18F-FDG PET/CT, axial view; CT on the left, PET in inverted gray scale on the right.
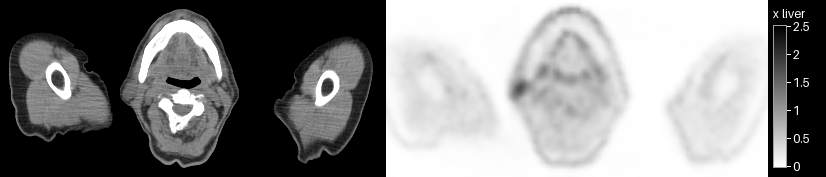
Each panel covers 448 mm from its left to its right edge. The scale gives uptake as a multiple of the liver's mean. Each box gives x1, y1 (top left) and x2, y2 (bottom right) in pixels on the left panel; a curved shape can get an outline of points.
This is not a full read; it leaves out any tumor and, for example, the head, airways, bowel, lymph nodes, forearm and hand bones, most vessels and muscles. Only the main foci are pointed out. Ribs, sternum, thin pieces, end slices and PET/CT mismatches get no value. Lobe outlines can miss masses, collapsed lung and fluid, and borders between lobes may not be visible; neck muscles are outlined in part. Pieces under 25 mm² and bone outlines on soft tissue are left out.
Level of the upper cervical spine.
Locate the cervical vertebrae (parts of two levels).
At x1=177 y1=90 x2=187 y2=103 and x1=185 y1=92 x2=203 y2=114 and x1=172 y1=95 x2=180 y2=102 and x1=159 y1=99 x2=171 y2=108 and outline 165,107 170,107 180,117 192,111 197,114 192,115 186,122 180,125 181,129 175,131 174,125 169,120 169,115 164,109.
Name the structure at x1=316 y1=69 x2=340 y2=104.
Left humerus, about 0.3 x liver.
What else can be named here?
Right humerus: x1=45 y1=61 x2=70 y2=97; about 0.4 x liver
A focus of increased uptake lies at the level of the upper neck, far right of the midline, at x1=128 y1=83 x2=139 y2=94; up to 1.8 x liver.